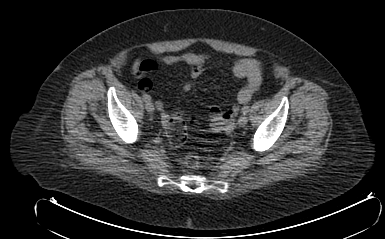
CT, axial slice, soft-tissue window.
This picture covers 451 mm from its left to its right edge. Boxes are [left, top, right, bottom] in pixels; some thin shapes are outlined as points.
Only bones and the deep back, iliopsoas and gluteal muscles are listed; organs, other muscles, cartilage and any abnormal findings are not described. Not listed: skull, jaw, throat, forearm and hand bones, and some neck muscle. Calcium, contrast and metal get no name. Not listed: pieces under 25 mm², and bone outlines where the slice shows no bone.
The slice passes through the pelvis.
[{"structure": "left iliac bone", "location": "[254, 97, 288, 151]"}, {"structure": "right iliac bone", "location": "[107, 88, 137, 142]"}, {"structure": "sacrum", "location": "[158, 176, 227, 192]"}, {"structure": "left gluteus maximus", "location": "outline 316,151 320,154 320,162 309,173 265,185 238,196 229,192 233,184 260,168 294,160"}, {"structure": "right gluteus maximus", "location": "outline 69,138 139,166 153,178 155,188 146,190 72,160 66,154"}, {"structure": "left gluteus medius", "location": "outline 311,93 321,97 326,117 325,130 317,150 265,162 267,157 304,130 307,124 304,97"}, {"structure": "right gluteus medius", "location": "[64, 83, 95, 142]"}, {"structure": "left gluteus minimus", "location": "outline 297,94 303,96 300,123 283,143 277,145 290,120 291,102"}, {"structure": "right gluteus minimus", "location": "[89, 83, 118, 139]"}, {"structure": "left iliopsoas muscle", "location": "outline 287,81 291,86 278,105 260,123 254,124 249,119 246,108 267,100"}, {"structure": "right iliopsoas muscle", "location": "outline 107,73 112,74 141,99 142,110 137,118 120,101 106,79"}]